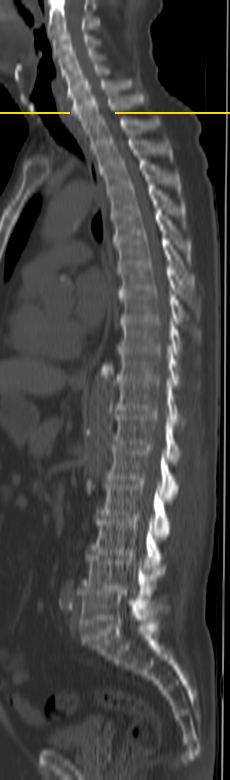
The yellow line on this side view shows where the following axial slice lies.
The slice is at C7.
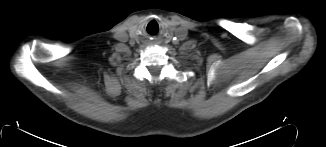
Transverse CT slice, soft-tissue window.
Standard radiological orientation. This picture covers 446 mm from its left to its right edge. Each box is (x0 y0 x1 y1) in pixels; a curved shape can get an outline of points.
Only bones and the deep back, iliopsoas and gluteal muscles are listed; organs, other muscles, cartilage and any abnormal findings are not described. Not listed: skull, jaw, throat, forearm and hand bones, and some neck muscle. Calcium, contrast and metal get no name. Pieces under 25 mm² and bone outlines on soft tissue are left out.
Part of C6: (148 46 158 49). The C7 vertebra is at (127 48 168 82) and (157 66 172 79). The part of T1 is at (169 69 186 81). Left clavicle: (222 21 260 43). The right clavicle is at (31 42 68 60). Left scapula: outline 291,19 299,24 301,33 285,58 262,74 253,87 244,93 229,93 232,84 243,81 265,64 273,52 278,29. Right scapula: outline 25,46 30,49 30,62 34,68 57,91 36,83 23,72 21,58. The left paraspinal muscles (part) are at (162 80 185 102). The right paraspinal muscles (part) are at (126 79 149 101).